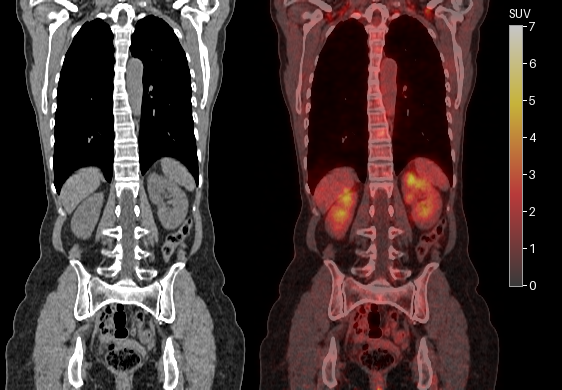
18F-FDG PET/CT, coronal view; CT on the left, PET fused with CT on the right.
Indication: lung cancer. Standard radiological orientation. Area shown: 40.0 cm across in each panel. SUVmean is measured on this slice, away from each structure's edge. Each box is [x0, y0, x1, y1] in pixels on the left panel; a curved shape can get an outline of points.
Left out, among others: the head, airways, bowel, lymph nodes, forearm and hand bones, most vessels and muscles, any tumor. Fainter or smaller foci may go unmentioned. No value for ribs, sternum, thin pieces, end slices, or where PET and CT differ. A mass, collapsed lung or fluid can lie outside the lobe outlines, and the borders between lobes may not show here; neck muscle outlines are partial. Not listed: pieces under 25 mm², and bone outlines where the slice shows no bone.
The plane lies in the back part of the trunk.
The left kidney is at [148, 172, 187, 228], SUVmean 2.6. The right kidney is at [70, 193, 102, 237], SUVmean 2.9. Liver [60, 169, 100, 213]: SUVmean 1.9. Left lower lobe [139, 79, 198, 181]: SUVmean 0.5. Right lower lobe, [54, 69, 113, 190], SUVmean 0.4. The left upper lobe is at [130, 17, 189, 85], SUVmean 0.4. Right upper lobe [58, 19, 113, 83]: SUVmean 0.4. The spleen is at [161, 159, 194, 190], SUVmean 2.0. Aorta, [126, 60, 142, 115], SUVmean 1.6. The left deep back muscles are at [131, 0, 135, 3]. Right deep back muscles at [103, 0, 114, 6]. Left gluteus maximus, [185, 298, 212, 389], SUVmean 0.5. Right gluteus maximus, [35, 291, 67, 389], SUVmean 0.5. Left gluteus medius, [174, 270, 194, 331], SUVmean 0.6. The right gluteus medius is at [57, 264, 76, 323], SUVmean 0.7. The left psoas is at [140, 189, 153, 226]. Right psoas: [103, 186, 113, 224]. The left ilium is at [158, 262, 184, 321], SUVmean 1.4. The left hip bone is at [163, 339, 177, 389], SUVmean 0.8. Right ilium [70, 259, 88, 320]: SUVmean 1.2. Right hip bone [68, 337, 82, 387]: SUVmean 0.9. Sacrum [87, 276, 160, 318]: SUVmean 1.1. The left clavicle is at [173, 0, 187, 8]. Right clavicle [53, 0, 76, 10]: SUVmean 0.7. Left humerus, [197, 0, 217, 16], SUVmean 0.4. Left scapula outline 184,4 193,9 199,9 202,15 208,17 207,21 201,22 200,34 206,49 208,66 207,93 203,108 200,106 204,82 198,37 196,28 188,18 181,14: SUVmean 0.9. Right scapula, outline 62,7 67,9 67,18 55,28 50,37 45,90 46,111 44,113 42,110 42,88 48,55 50,23 48,15 51,11 58,13 and [30, 0, 49, 6], SUVmean 1.1. The vertebrae (parts of 18 levels) are at [119, 0, 123, 1] and [112, 4, 133, 12] and [140, 4, 144, 6] and [106, 13, 116, 21] and [127, 13, 135, 21] and [125, 24, 130, 27] and [115, 30, 130, 42] and [116, 43, 130, 55] and [114, 56, 127, 68] and [113, 69, 124, 81] and [113, 82, 126, 96] and [113, 96, 129, 111] and [113, 111, 133, 126] and [114, 126, 137, 143] and [114, 144, 138, 160] and [113, 163, 138, 179] and [116, 182, 125, 194] and [127, 182, 137, 196] and [115, 206, 118, 215] and [134, 206, 138, 215] and [101, 225, 121, 239] and [134, 227, 149, 237] and [101, 244, 121, 258] and [134, 244, 151, 258] and [97, 259, 119, 275] and [134, 264, 156, 278] and [120, 279, 133, 284], SUVmean 1.8. Right ribs: [96, 13, 107, 18] and [72, 26, 80, 36] and [61, 56, 63, 65] and [56, 73, 58, 81] and [53, 88, 55, 98] and [52, 103, 55, 111] and [50, 118, 53, 128] and [51, 135, 53, 145] and [50, 157, 52, 168] and [52, 182, 55, 192] and [58, 208, 63, 213]. The left ribs are at [138, 13, 143, 18] and [173, 28, 180, 36] and [185, 52, 189, 61] and [190, 69, 193, 78] and [191, 82, 195, 91] and [191, 97, 195, 106] and [192, 112, 196, 123] and [194, 127, 196, 138] and [197, 150, 199, 160] and [199, 174, 200, 185].
Increased uptake in or close to the left kidney lies at [154, 174, 166, 186] and [169, 208, 170, 211]; brightest of these: peak SUV 5.4 in this picture. On PET there is increased uptake at [84, 210, 89, 215] and [89, 191, 95, 201], in or next to the right kidney (brightest of these: peak SUV 4.6 in this picture).
A focus of increased uptake lies in the lower neck, left of the midline, next to the left clavicle, at [172, 9, 175, 14]; peak SUV 3.3 in this picture.